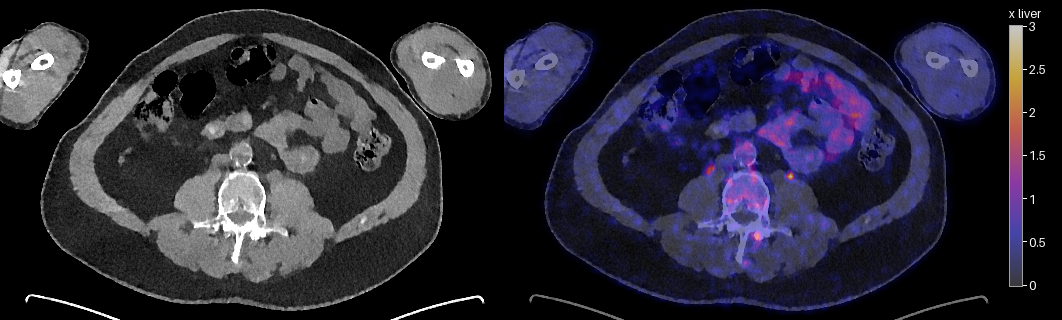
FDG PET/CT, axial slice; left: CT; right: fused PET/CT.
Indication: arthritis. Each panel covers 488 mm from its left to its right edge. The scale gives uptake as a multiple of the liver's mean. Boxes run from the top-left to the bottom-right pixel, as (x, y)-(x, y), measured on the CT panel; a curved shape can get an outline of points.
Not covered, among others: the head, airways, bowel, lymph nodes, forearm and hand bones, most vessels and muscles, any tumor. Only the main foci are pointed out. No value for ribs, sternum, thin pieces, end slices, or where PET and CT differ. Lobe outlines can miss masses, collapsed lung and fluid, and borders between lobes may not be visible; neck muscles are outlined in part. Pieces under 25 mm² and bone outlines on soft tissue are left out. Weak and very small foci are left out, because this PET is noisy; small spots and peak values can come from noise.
The slice passes through the abdomen.
Outlined structures:
- Aorta: (229, 142)-(252, 164); mean uptake 0.9 times the liver's
- Inferior vena cava: (212, 154)-(228, 166)
- Left deep back muscles: (244, 231)-(319, 278); mean uptake 0.2 times the liver's
- Right deep back muscles: (161, 231)-(231, 274); mean uptake 0.2 times the liver's
- Left psoas: (268, 172)-(310, 222); mean uptake 0.2 times the liver's
- Right psoas: (178, 172)-(216, 216); mean uptake 0.2 times the liver's
- Vertebra: outline (238, 171) (254, 174) (260, 180) (266, 196) (261, 210) (264, 218) (284, 228) (287, 235) (270, 230) (264, 235) (259, 232) (256, 238) (251, 230) (247, 230) (241, 236) (237, 262) (233, 262) (236, 236) (232, 230) (224, 229) (220, 222) (217, 227) (193, 225) (216, 218) (219, 187) (229, 174); mean uptake 0.8 times the liver's